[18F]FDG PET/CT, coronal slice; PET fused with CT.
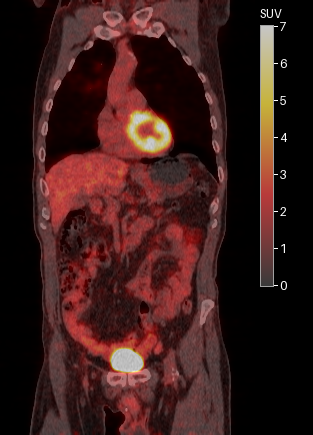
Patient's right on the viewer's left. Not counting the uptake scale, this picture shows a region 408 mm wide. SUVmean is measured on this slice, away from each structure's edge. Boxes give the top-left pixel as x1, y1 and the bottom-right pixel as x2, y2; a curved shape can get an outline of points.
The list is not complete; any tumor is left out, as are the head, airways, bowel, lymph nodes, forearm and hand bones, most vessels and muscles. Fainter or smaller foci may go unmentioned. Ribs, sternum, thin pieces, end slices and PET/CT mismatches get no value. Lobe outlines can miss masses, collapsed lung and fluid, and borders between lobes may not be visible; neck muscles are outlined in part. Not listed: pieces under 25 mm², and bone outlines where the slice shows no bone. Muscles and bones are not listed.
The plane lies in the middle of the trunk.
Urinary bladder, x1=112 y1=351 x2=143 y2=370, peak over SUV 7, where the scale ends. Gallbladder x1=72 y1=197 x2=88 y2=207: SUVmean about 1.2, below the liver. The liver is at x1=45 y1=152 x2=127 y2=231, SUVmean about 2.4. Left lower lobe, x1=172 y1=118 x2=217 y2=177 and x1=141 y1=159 x2=148 y2=162 and x1=150 y1=159 x2=154 y2=160, SUVmean about 0.2, well below the liver. Right lower lobe x1=45 y1=139 x2=97 y2=170: SUVmean about 0.3, well below the liver. The right middle lobe is at x1=46 y1=101 x2=102 y2=141, SUVmean about 0.4, well below the liver. The left upper lobe is at x1=132 y1=37 x2=208 y2=138, SUVmean about 0.4, well below the liver. The right upper lobe is at x1=54 y1=41 x2=114 y2=104, SUVmean about 0.6, well below the liver. Pancreas, x1=102 y1=202 x2=117 y2=224 and x1=146 y1=193 x2=163 y2=203, SUVmean about 1.8, below the liver. The stomach is at x1=135 y1=159 x2=192 y2=198, SUVmean about 0.8, well below the liver. Myocardium, x1=128 y1=114 x2=173 y2=156, SUVmean about 5.3, well above the liver. Right atrium x1=94 y1=105 x2=118 y2=151: SUVmean about 1.7, below the liver. Left ventricle, x1=137 y1=120 x2=168 y2=151, SUVmean about 4.7, above the liver. The right ventricle is at x1=115 y1=120 x2=138 y2=156, SUVmean about 2.1, similar to the liver. Aorta, x1=106 y1=52 x2=136 y2=117, SUVmean about 1.8, below the liver. Left external iliac or femoral artery: x1=169 y1=351 x2=177 y2=378. Left external iliac or femoral vein x1=163 y1=358 x2=171 y2=380: SUVmean about 1.1, below the liver. Portal and splenic vein: outline 101,187 105,193 110,195 115,201 119,202 119,209 117,209 116,206 112,203 104,200 103,195 99,194 98,189 and x1=139 y1=197 x2=145 y2=201. Main pulmonary artery x1=127 y1=90 x2=145 y2=113: SUVmean about 1.8, below the liver.